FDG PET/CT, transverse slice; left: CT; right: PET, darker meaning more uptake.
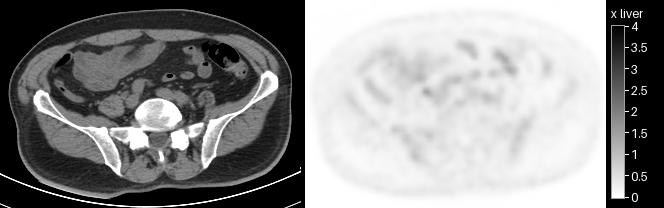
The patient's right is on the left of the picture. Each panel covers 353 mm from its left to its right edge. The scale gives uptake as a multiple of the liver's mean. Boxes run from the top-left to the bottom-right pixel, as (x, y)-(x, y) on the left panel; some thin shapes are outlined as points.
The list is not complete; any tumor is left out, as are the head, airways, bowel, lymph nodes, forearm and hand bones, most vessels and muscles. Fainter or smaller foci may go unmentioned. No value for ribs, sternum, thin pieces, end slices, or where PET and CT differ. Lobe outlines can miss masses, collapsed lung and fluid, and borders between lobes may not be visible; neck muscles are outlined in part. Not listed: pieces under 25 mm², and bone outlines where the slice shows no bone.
The slice passes through the pelvis.
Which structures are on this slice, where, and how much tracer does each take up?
[{"structure": "left iliac artery", "location": "(175, 91)-(188, 103)"}, {"structure": "right iliac artery", "location": "(132, 80)-(143, 92)"}, {"structure": "left iliac vein", "location": "(156, 88)-(175, 100)"}, {"structure": "right iliac vein", "location": "(126, 94)-(138, 107)"}, {"structure": "left deep back muscles", "location": "(168, 152)-(199, 177)", "uptake": "mean uptake 0.3 times the liver's"}, {"structure": "right deep back muscles", "location": "(123, 151)-(157, 180)", "uptake": "mean uptake 0.3 times the liver's"}, {"structure": "left gluteus medius", "location": "(219, 95)-(273, 153)", "uptake": "mean uptake 0.2 times the liver's"}, {"structure": "right gluteus medius", "location": "(37, 114)-(101, 161)", "uptake": "mean uptake 0.3 times the liver's"}, {"structure": "left iliopsoas", "location": "outline (257, 82) (255, 92) (243, 105) (219, 116) (210, 116) (197, 103) (198, 96) (207, 91) (213, 96) (213, 107) (217, 108) (241, 98)", "uptake": "mean uptake 0.3 times the liver's"}, {"structure": "right iliopsoas", "location": "(60, 95)-(123, 126)", "uptake": "mean uptake 0.3 times the liver's"}, {"structure": "left ilium", "location": "outline (267, 71) (277, 78) (277, 87) (224, 126) (215, 156) (204, 167) (202, 144) (210, 121) (242, 109) (255, 95) (261, 76)", "uptake": "mean uptake 0.6 times the liver's"}, {"structure": "right ilium", "location": "outline (39, 90) (45, 92) (54, 107) (75, 124) (106, 129) (118, 153) (119, 175) (106, 164) (99, 147) (89, 135) (38, 109) (33, 99)", "uptake": "mean uptake 0.7 times the liver's"}, {"structure": "sacrum", "location": "(110, 125)-(161, 145) and (172, 124)-(202, 140)", "uptake": "mean uptake 0.6 times the liver's"}, {"structure": "vertebra", "location": "(135, 99)-(181, 123) and (172, 139)-(182, 149)", "uptake": "mean uptake 0.6 times the liver's"}]